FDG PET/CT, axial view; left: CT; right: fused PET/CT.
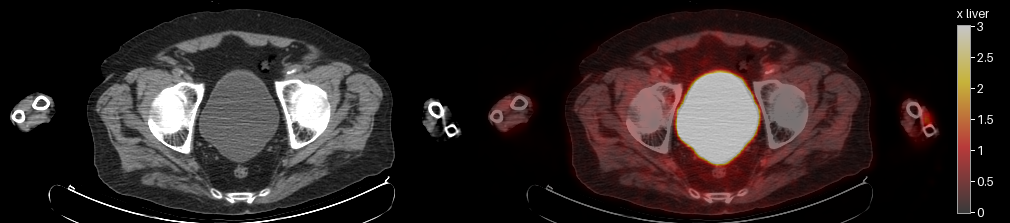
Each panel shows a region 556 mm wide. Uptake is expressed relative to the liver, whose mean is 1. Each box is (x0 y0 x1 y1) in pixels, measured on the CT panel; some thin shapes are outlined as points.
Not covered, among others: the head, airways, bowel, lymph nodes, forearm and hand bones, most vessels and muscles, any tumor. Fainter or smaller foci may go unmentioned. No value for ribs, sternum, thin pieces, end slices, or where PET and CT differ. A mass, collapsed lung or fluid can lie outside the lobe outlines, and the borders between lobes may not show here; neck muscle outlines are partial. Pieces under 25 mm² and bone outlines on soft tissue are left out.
Pelvis.
Structures:
Urinary bladder: (200 70 278 157); peak above 3 times the liver's mean, the top of the scale
Left external iliac or femoral artery: (287 65 301 73)
Right external iliac or femoral artery: (173 68 182 75)
Left external iliac or femoral vein: (285 74 291 77)
Right external iliac or femoral vein: (183 74 191 81)
Left gluteus maximus: outline 361,134 366,136 363,146 357,150 361,154 361,160 337,172 327,169 319,179 295,192 284,197 275,196 274,190 280,181 309,166 328,145 342,137; mean uptake 0.3 times the liver's
Right gluteus maximus: (119 147 207 196); mean uptake 0.3 times the liver's
Left gluteus medius: (340 89 376 136); mean uptake 0.3 times the liver's
Right gluteus medius: (101 102 133 144); mean uptake 0.4 times the liver's
Left gluteus minimus: outline 349,85 356,88 353,102 337,128 325,136 328,124; mean uptake 0.3 times the liver's
Right gluteus minimus: outline 127,98 133,111 146,124 153,136 152,139 126,123 123,106; mean uptake 0.3 times the liver's
Left iliopsoas: (299 65 343 83); mean uptake 0.3 times the liver's
Right iliopsoas: (137 69 178 86); mean uptake 0.4 times the liver's
Left ilium and acetabulum: (276 80 329 148); mean uptake 0.1 times the liver's
Right ilium and acetabulum: (149 82 202 152); mean uptake 0.3 times the liver's
Coccyx or lowest sacrum: (226 193 255 202) and (211 189 221 198) and (258 189 269 195)
Left femur: (296 93 320 118)
Right femur: (150 94 183 127); mean uptake 0.3 times the liver's